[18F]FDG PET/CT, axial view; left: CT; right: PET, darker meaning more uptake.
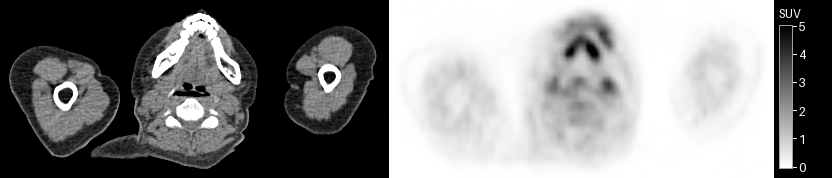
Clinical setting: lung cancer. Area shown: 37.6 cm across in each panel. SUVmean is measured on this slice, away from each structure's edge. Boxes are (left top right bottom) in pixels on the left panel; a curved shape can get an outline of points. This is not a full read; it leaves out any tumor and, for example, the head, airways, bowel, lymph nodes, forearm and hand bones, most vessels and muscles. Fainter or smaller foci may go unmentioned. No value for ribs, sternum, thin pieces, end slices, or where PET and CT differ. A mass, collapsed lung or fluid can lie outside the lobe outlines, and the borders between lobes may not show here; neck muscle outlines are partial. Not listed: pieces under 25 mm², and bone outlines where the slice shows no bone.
Level of the middle cervical spine.
| Structure | Location | Uptake |
|---|---|---|
| left deep back muscles (part) | (199 138 207 143) | - |
| left humerus | (319 64 340 92) | SUVmean 0.5 |
| right humerus | (54 81 76 110) | SUVmean 0.5 |
| cervical vertebrae (parts of two levels) | (176 98 203 119) and (166 117 179 125) and (203 117 217 125) and (204 121 217 128) | SUVmean 2.1 |
There is a focus of increased uptake at the level of the middle of the neck, over 4 cm in front of the spine, near the midline (peak above SUV 5, the top of the scale), at (175 31 211 62). There is a focus of increased uptake at the level of the middle of the neck, over 4 cm in front of the spine (peak SUV 4.1 in this picture), at (201 23 222 48). A focus of increased uptake lies at the level of the middle of the neck, left of the midline, in front of the spine, at (212 78 225 92); peak SUV 3.8 in this picture. Focal uptake at the level of the middle of the neck, right of the midline, in front of the spine, at (161 78 168 91): peak SUV 2.9 in this picture. A focus of increased uptake lies at the level of the middle of the neck, near the midline, in front of the spine, at (185 78 193 87); peak SUV 2.8 in this picture.